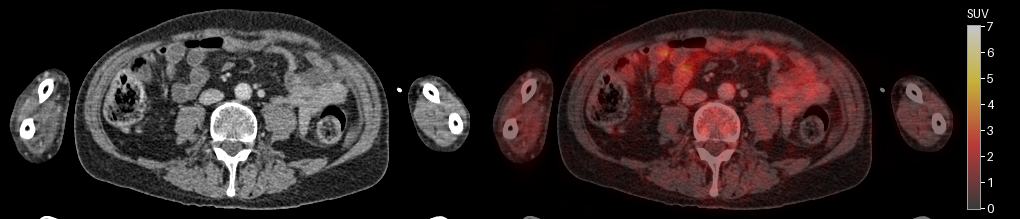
PET/CT with FDG, transverse slice; left: CT; right: fused PET/CT.
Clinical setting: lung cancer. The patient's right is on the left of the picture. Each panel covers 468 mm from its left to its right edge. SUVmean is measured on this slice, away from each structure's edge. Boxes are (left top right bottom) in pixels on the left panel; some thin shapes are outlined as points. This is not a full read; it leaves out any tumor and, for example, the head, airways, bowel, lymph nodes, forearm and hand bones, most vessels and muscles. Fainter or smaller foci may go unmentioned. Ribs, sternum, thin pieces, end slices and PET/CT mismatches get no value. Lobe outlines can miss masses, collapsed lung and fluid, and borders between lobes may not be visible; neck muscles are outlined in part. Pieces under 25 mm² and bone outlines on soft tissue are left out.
The slice passes through the abdomen.
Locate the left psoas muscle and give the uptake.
At (264 104 293 140); mean SUV 1.1.
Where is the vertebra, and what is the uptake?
At (210 103 257 140) and outline 214,149 220,149 231,158 239,152 249,150 246,158 235,166 232,195 227,194 230,186 230,170 224,161 218,158; mean SUV 1.8.
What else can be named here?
IVC: (199 89 223 105); mean SUV 1.4
Right paraspinal muscles: (168 159 226 195); mean SUV 0.7
Aorta: (234 83 250 98); mean SUV 1.7
Right psoas muscle: (178 106 204 140); mean SUV 0.8
Left paraspinal muscles: (239 159 292 197); mean SUV 0.8